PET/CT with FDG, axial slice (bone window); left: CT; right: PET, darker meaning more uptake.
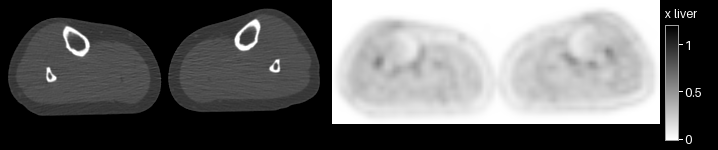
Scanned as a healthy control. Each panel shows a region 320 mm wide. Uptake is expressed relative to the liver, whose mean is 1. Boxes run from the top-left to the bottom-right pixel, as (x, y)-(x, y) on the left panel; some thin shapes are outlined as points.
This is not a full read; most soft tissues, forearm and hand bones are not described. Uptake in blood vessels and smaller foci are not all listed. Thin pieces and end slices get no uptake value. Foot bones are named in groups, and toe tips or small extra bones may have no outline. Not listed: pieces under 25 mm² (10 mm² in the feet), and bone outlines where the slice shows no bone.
The slice passes through the lower legs.
Left fibula at (269, 58)-(280, 73). Right fibula at (45, 67)-(56, 82). Left tibia, (234, 18)-(260, 52), mean uptake 0.1 times the liver's. The right tibia is at (62, 25)-(90, 57), mean uptake 0.1 times the liver's.